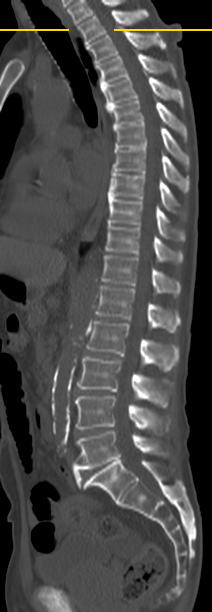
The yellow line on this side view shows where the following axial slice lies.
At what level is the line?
Level: T2.
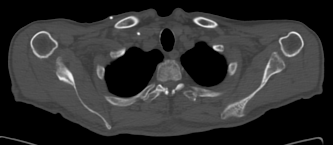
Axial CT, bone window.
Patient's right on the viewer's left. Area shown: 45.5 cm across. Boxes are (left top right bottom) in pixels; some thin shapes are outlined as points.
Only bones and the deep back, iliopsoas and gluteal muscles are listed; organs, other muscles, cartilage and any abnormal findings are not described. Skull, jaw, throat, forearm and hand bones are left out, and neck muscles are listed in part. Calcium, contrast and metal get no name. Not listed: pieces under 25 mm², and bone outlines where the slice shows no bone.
| Structure | Location |
|---|---|
| T2 vertebra | (156 60 180 81) |
| part of T3 | (145 84 167 102) and (182 90 195 100) and (172 83 183 94) |
| left 1st rib | (213 45 223 50) |
| left 2nd rib | (230 61 236 73) |
| left 3rd rib | (193 87 222 96) |
| right 1st rib | (110 48 124 57) |
| right 2nd rib | (96 65 104 78) |
| right 3rd rib | outline 153,83 155,85 143,99 139,97 126,105 112,104 105,98 106,95 127,100 |
| left clavicle | (193 17 217 28) |
| right clavicle | (114 16 139 28) |
| left humerus | (278 31 303 57) |
| right humerus | (30 30 57 58) |
| left scapula | outline 273,52 281,56 284,68 269,77 246,104 242,115 223,118 222,112 227,104 248,95 260,84 265,65 |
| right scapula | outline 59,57 71,72 81,100 101,115 110,126 109,128 97,114 84,106 71,85 59,79 55,72 56,60 |
| left deep back muscles | (174 94 195 113) |
| right deep back muscles | (143 95 167 114) |